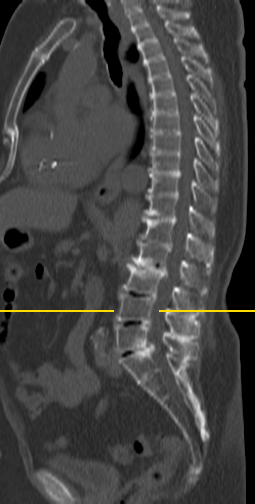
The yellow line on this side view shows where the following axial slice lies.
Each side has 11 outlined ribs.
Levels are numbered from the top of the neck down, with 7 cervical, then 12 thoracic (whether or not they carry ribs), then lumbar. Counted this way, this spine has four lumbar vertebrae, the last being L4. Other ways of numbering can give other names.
Level: L3.
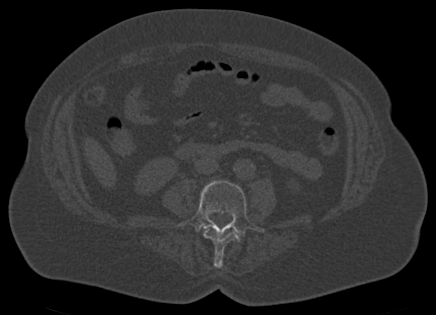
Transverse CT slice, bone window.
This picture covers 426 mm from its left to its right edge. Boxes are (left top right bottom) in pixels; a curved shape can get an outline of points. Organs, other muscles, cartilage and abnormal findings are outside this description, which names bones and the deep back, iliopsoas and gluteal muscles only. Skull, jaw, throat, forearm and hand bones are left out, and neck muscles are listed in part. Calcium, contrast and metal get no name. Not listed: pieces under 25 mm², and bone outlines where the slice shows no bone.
Part of L2: outline 206,230 220,239 231,232 237,236 222,248 219,267 214,266 214,242 203,235. L3 vertebra at (179 181 264 240). Left deep back muscles: (228 234 287 273). Right deep back muscles: (145 230 210 272). The left psoas is at (250 179 273 220). Right psoas: (162 179 193 213).